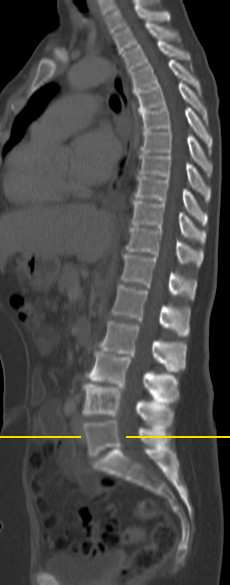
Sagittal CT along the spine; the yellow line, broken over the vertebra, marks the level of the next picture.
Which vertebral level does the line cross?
The slice is at L5.
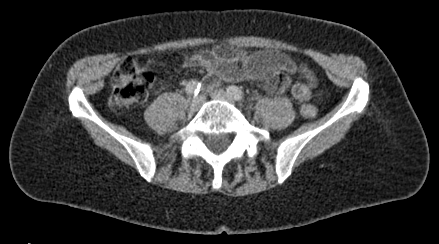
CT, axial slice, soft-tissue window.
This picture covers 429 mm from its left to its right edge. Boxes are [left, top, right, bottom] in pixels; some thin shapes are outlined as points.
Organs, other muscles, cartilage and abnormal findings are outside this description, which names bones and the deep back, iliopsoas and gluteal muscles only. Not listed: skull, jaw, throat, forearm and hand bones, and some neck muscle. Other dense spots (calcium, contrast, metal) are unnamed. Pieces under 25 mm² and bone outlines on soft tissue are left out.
The L5 vertebra is at outline 211,101 227,102 252,127 268,135 265,140 244,139 251,155 245,149 226,161 222,165 218,188 212,186 212,165 198,154 186,157 186,150 192,142 199,141 212,155 222,155 237,137 236,130 205,132 192,129 182,137 177,135 191,123 200,108. Left ilium: outline 359,76 368,87 367,100 361,111 343,115 306,141 291,164 290,174 279,183 276,161 280,144 332,118 345,103. The right ilium is at outline 77,85 94,114 106,125 150,148 155,162 150,181 140,174 132,156 116,138 90,118 72,114 69,93. The left deep back muscles are at [225, 161, 273, 194]. The right deep back muscles are at [159, 155, 211, 192]. The left gluteus medius is at outline 353,112 358,118 341,140 312,160 297,163 300,152 309,141. The right gluteus medius is at outline 82,121 93,122 119,142 130,155 131,164 95,143 83,129. Left psoas: [254, 98, 291, 127]. Left iliacus at [291, 116, 325, 135]. The right psoas is at [145, 93, 187, 131]. Right iliacus at [105, 121, 133, 137].